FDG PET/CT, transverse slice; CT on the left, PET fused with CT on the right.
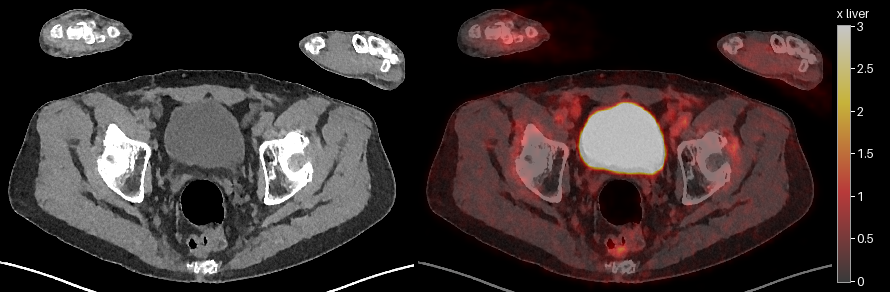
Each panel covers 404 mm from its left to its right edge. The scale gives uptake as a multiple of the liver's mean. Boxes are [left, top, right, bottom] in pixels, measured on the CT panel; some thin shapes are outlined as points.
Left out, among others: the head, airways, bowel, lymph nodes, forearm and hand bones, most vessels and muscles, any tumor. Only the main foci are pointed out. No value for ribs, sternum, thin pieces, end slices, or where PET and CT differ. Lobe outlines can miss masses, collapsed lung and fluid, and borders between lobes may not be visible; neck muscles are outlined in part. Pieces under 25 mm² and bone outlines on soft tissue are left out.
Pelvic level.
Structures:
- Urinary bladder: [165, 100, 245, 167]; peak above 3 times the liver's mean, the top of the scale
- Left external iliac artery: [262, 112, 273, 123]
- Right external iliac artery: [136, 109, 147, 119]
- Left external iliac or femoral vein: [251, 120, 264, 134]
- Right external iliac vein: [145, 118, 155, 128]
- Left gluteus maximus: outline 362,175 366,178 367,196 355,213 296,240 256,264 234,264 239,252 251,240 323,208 340,197; mean uptake 0.2 times the liver's
- Right gluteus maximus: outline 43,171 49,172 68,191 149,232 176,258 178,265 165,268 151,264 126,248 77,227 48,210 37,193 37,181; mean uptake 0.2 times the liver's
- Left gluteus medius: [319, 123, 366, 200]; mean uptake 0.2 times the liver's
- Right gluteus medius: [39, 112, 82, 191]; mean uptake 0.3 times the liver's
- Left gluteus minimus: outline 331,121 338,124 338,136 329,170 318,190 299,200 297,195 317,168 327,142 325,126; mean uptake 0.3 times the liver's
- Right gluteus minimus: outline 79,120 87,123 93,163 109,191 102,190 88,179 77,156 74,129; mean uptake 0.3 times the liver's
- Left iliopsoas: [267, 101, 316, 136]; mean uptake 0.3 times the liver's
- Right iliopsoas: [96, 98, 146, 139]; mean uptake 0.3 times the liver's
- Left ilium and acetabulum: [258, 133, 311, 205]; mean uptake 0.2 times the liver's
- Right ilium and acetabulum: [99, 125, 150, 202]; mean uptake 0.2 times the liver's
- Coccyx or lowest sacrum: [188, 260, 216, 273]